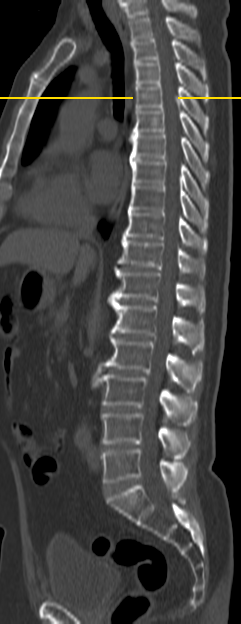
Sagittal CT along the spine; the yellow line, broken over the vertebra, marks the level of the next picture.
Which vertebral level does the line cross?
The line runs through the body of T5.
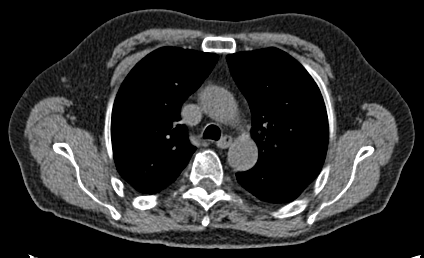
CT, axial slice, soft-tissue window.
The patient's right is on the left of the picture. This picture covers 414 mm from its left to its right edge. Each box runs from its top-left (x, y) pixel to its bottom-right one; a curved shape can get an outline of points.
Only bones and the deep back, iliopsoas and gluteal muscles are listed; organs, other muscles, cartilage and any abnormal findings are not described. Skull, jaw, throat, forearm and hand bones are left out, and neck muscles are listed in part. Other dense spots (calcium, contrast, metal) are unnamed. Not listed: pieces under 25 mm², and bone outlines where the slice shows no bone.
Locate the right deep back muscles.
At (169, 202) to (200, 224).
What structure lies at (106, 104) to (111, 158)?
Right 3rd rib.
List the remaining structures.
Left 5th rib: (272, 201) to (305, 216)
Right scapula: outline (56, 143) (64, 143) (70, 148) (78, 168) (78, 174) (82, 185) (98, 201) (111, 206) (118, 213) (119, 216) (117, 218) (113, 217) (106, 206) (97, 202) (82, 189) (78, 183) (76, 170) (72, 163) (65, 156) (53, 149) (53, 145)
Left scapula: outline (365, 146) (370, 146) (373, 150) (357, 163) (349, 186) (337, 199) (324, 206) (312, 222) (309, 222) (308, 219) (312, 214) (324, 203) (333, 200) (347, 185) (356, 155)
Part of T4: (203, 216) to (208, 224)
Sternum: (202, 36) to (235, 52)
Left deep back muscles: (212, 204) to (246, 224)
T5 vertebra: (190, 151) to (222, 184) and (183, 188) to (239, 209)
Right 4th rib: (112, 179) to (123, 196)
Right 5th rib: (133, 196) to (156, 209)
Left 4th rib: (315, 168) to (328, 195)
Left 3rd rib: outline (306, 65) (319, 77) (328, 96) (331, 116) (333, 117) (333, 135) (331, 136) (323, 94) (314, 77) (306, 69)